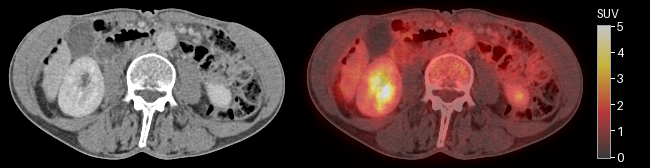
FDG PET/CT, axial slice; CT on the left, PET fused with CT on the right.
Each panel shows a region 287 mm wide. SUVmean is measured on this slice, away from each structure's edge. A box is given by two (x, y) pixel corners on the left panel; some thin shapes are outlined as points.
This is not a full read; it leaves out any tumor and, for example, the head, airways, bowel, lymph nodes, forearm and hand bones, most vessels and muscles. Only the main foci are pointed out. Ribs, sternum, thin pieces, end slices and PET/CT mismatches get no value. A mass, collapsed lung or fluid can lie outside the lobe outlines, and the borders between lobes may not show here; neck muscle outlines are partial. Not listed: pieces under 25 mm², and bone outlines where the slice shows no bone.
Abdomen.
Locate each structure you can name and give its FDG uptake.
Gallbladder: (69, 25)-(90, 45). The left kidney is at (206, 85)-(230, 107), SUVmean 2.2. Right kidney (59, 57)-(104, 116): SUVmean 2.7. Liver, (43, 43)-(70, 99), SUVmean 1.9. The aorta is at (156, 31)-(176, 50), SUVmean 1.6. Left deep back muscles, (152, 114)-(210, 154), SUVmean 0.6. Right deep back muscles (82, 112)-(139, 150): SUVmean 0.5. Left psoas (177, 60)-(199, 104): SUVmean 0.7. Right psoas (103, 60)-(124, 99): SUVmean 0.8. Vertebra, (125, 54)-(175, 147), SUVmean 1.8.
On PET there is increased uptake at (76, 77)-(92, 99), in or next to the right kidney (peak above SUV 5, the top of the scale).